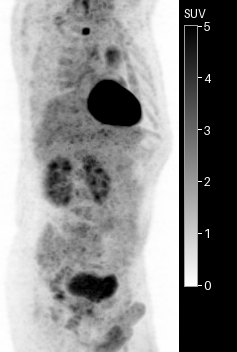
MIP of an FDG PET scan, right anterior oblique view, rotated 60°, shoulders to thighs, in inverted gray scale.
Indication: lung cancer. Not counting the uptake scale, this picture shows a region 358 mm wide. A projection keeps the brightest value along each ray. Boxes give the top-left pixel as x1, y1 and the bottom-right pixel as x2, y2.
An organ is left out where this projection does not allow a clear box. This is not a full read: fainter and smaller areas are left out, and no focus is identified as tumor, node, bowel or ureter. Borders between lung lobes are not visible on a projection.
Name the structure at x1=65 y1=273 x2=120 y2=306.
Urinary bladder, peak above SUV 5, the top of the scale.
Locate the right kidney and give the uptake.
At x1=40 y1=146 x2=80 y2=210; peak above SUV 5, the top of the scale.
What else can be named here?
Left kidney: x1=78 y1=144 x2=117 y2=208; peak SUV 4.9 in this picture
Heart: x1=72 y1=66 x2=142 y2=129; peak above SUV 5, the top of the scale
A focus of increased uptake lies in the chest, left of the midline, at x1=80 y1=26 x2=90 y2=35; peak above SUV 5, the top of the scale. Focal uptake in the lower neck, right of the midline, at x1=72 y1=0 x2=90 y2=15: peak SUV 4.8 in this picture. A focus of increased uptake lies in the chest, left of the midline, at x1=103 y1=47 x2=120 y2=66; peak SUV 4.5 in this picture. There is a focus of increased uptake in the chest, near the midline (peak SUV 3.1 in this picture), at x1=84 y1=47 x2=91 y2=56.